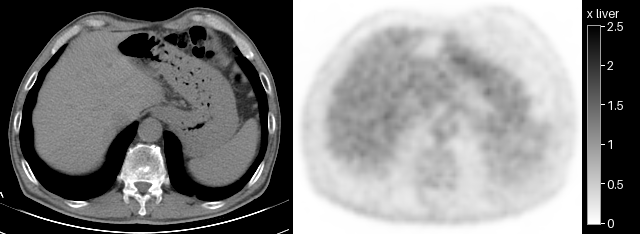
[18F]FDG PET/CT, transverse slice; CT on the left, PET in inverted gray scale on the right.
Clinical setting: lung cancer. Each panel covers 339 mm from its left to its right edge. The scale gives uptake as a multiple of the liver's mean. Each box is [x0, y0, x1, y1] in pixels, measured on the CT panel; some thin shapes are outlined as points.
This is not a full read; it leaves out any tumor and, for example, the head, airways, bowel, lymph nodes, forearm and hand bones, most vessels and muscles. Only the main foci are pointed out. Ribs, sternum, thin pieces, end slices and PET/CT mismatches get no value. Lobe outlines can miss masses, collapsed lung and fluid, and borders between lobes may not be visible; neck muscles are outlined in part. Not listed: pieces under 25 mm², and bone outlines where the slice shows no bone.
Lower chest and upper abdomen.
Liver, [32, 31, 163, 170], here 1.0 times the whole liver's mean. The lower lobe of the left lung is at outline 238,58 245,58 253,65 267,101 267,145 262,159 251,177 232,195 204,200 195,195 183,194 170,181 165,154 166,132 177,139 182,173 192,182 207,188 232,186 245,176 260,154 263,146 263,122 259,97, about 0.3 x liver. The lower lobe of the right lung is at outline 60,49 57,58 41,79 30,110 31,147 47,168 70,178 84,178 95,174 104,167 110,148 119,134 136,123 135,133 126,147 116,177 107,190 86,199 68,199 42,185 20,146 24,102 41,69, about 0.3 x liver. Spleen, [188, 119, 258, 185], about 0.7 x liver. Stomach with its contents, [118, 32, 238, 156], about 0.9 x liver. Aorta, [138, 118, 162, 141], about 0.8 x liver. IVC at [113, 111, 131, 126]. The left paraspinal muscles are at [148, 197, 197, 217], about 0.3 x liver. Right paraspinal muscles [93, 195, 137, 215]: about 0.3 x liver. The vertebrae (parts of two levels) are at [122, 144, 164, 202] and [133, 194, 149, 214], about 0.7 x liver. Right ribs: [25, 72, 36, 90] and [14, 112, 21, 131] and [22, 161, 36, 183] and [68, 201, 86, 206]. Left ribs: [260, 73, 270, 93] and [268, 115, 274, 132] and [249, 163, 263, 184] and [202, 202, 222, 208].